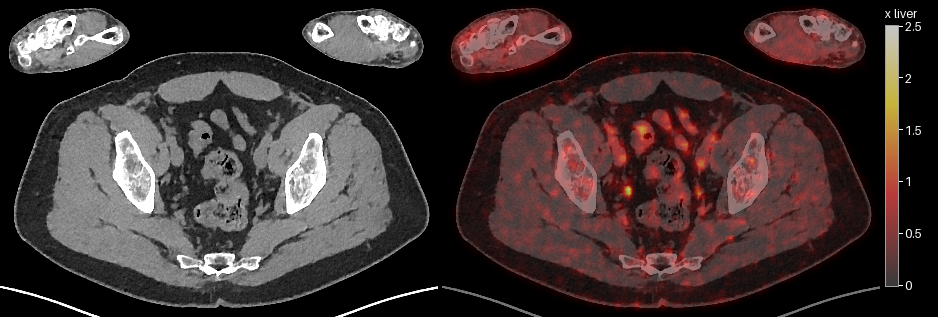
[18F]FDG PET/CT, axial slice; left: CT; right: fused PET/CT.
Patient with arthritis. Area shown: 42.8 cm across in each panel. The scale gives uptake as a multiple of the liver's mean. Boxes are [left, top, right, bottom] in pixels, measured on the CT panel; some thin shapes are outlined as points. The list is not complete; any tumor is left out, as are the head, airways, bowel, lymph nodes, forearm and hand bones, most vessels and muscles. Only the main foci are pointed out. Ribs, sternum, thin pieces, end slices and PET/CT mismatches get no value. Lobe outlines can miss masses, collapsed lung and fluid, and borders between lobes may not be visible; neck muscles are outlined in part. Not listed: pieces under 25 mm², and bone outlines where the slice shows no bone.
Pelvic level.
The left external iliac artery is at [260, 132, 273, 145]. Right external iliac artery: [166, 132, 175, 145]. Left external iliac vein: [254, 144, 267, 168]. The right external iliac vein is at [170, 144, 182, 165]. Left gluteus maximus, outline 382,201 386,204 386,223 376,234 314,258 270,280 259,277 262,264 283,247 308,233 341,223, about 0.2 x liver. Right gluteus maximus, outline 60,198 86,218 119,232 132,233 158,246 178,266 181,272 178,282 166,282 149,272 63,242 51,226 51,213, about 0.2 x liver. Left gluteus medius, [311, 127, 384, 223], about 0.3 x liver. Right gluteus medius [57, 126, 104, 215]: about 0.2 x liver. Left gluteus minimus [314, 130, 349, 208]: about 0.3 x liver. The right gluteus minimus is at outline 96,129 104,130 107,135 108,168 127,199 127,205 103,191 91,168 89,152, about 0.3 x liver. The left iliopsoas muscle is at [268, 107, 327, 169], about 0.2 x liver. Right iliopsoas muscle, [113, 110, 167, 169], about 0.3 x liver. Left iliac bone and acetabulum, [284, 132, 326, 214], about 0.4 x liver. Right iliac bone [112, 131, 154, 213]: about 0.5 x liver. Sacrum, [177, 254, 260, 277], about 0.4 x liver.